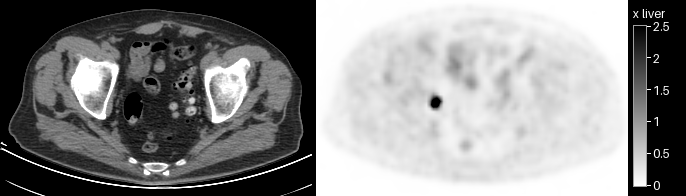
18F-FDG PET/CT, axial slice; left: CT; right: PET, darker meaning more uptake.
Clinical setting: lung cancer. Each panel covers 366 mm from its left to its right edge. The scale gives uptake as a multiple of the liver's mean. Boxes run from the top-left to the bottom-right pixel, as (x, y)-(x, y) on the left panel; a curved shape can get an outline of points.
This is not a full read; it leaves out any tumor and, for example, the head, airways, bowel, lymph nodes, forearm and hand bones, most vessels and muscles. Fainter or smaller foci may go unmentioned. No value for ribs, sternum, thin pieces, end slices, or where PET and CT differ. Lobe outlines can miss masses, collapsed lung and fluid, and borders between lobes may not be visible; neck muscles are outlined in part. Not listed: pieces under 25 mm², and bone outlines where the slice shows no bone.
Pelvic level.
[{"structure": "left external iliac or femoral artery", "location": "(209, 51)-(216, 59)"}, {"structure": "right external iliac or femoral artery", "location": "(102, 42)-(110, 49)"}, {"structure": "left external iliac or femoral vein", "location": "(200, 55)-(210, 69)"}, {"structure": "right external iliac or femoral vein", "location": "(109, 48)-(119, 59)"}, {"structure": "left gluteus maximus", "location": "(191, 122)-(276, 168)", "uptake": "mean uptake 0.3 times the liver's"}, {"structure": "right gluteus maximus", "location": "(39, 118)-(129, 168)", "uptake": "mean uptake 0.3 times the liver's"}, {"structure": "left gluteus medius", "location": "(251, 75)-(287, 121)", "uptake": "mean uptake 0.3 times the liver's"}, {"structure": "right gluteus medius", "location": "(34, 69)-(58, 114)", "uptake": "mean uptake 0.4 times the liver's"}, {"structure": "left gluteus minimus", "location": "outline (262, 67) (270, 70) (267, 85) (251, 108) (236, 118) (235, 115)", "uptake": "mean uptake 0.3 times the liver's"}, {"structure": "right gluteus minimus", "location": "(54, 62)-(80, 109)", "uptake": "mean uptake 0.3 times the liver's"}, {"structure": "left iliopsoas", "location": "(214, 46)-(261, 66)", "uptake": "mean uptake 0.3 times the liver's"}, {"structure": "right iliopsoas", "location": "(65, 38)-(109, 61)", "uptake": "mean uptake 0.4 times the liver's"}, {"structure": "left ilium and acetabulum", "location": "(205, 58)-(249, 122)", "uptake": "mean uptake 0.4 times the liver's"}, {"structure": "right ilium and acetabulum", "location": "(72, 56)-(117, 118)", "uptake": "mean uptake 0.5 times the liver's"}, {"structure": "sacrum", "location": "(143, 163)-(168, 174) and (176, 159)-(184, 164) and (129, 158)-(136, 163)"}]
There is also increased uptake at (115, 97)-(124, 107) (peak above 2.5 times the liver's mean, the top of the scale), outside the named organs.